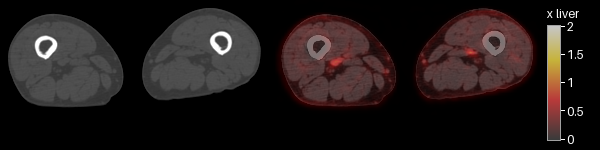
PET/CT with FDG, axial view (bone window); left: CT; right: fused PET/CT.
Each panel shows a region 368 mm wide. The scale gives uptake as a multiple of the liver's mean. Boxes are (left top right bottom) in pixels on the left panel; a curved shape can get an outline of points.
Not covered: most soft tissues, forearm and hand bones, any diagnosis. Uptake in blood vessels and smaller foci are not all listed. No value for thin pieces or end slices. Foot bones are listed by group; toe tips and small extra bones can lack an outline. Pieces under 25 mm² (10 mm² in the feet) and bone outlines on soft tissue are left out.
The slice passes through the thighs.
The left femur is at (209 31 232 55), mean uptake 0.1 times the liver's. Right femur, (34 35 57 59), mean uptake 0.1 times the liver's.